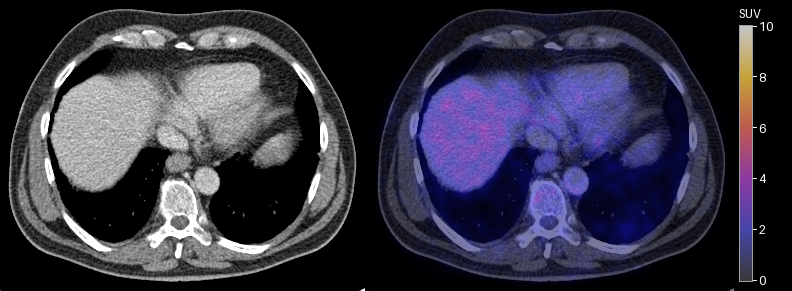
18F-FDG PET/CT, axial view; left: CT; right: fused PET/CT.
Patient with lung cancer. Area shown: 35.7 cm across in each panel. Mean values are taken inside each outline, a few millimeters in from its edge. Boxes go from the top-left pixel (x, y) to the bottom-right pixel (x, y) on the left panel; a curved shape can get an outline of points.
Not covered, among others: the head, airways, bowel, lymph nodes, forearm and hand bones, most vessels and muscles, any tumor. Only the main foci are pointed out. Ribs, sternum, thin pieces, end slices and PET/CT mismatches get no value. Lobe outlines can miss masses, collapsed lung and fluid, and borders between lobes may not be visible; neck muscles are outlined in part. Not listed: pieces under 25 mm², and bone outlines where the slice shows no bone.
Lower chest and upper abdomen.
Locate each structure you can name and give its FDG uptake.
Liver, (51, 76) to (158, 188), SUVmean 2.6. Left lower lobe, (209, 109) to (319, 242), SUVmean 0.9. The right lower lobe is at (48, 140) to (167, 241), SUVmean 0.8. Right middle lobe: outline (102, 51) (107, 52) (104, 64) (95, 73) (69, 87) (56, 107) (56, 99) (65, 80) (92, 54). Left upper lobe: (296, 82) to (315, 115). The spleen is at (266, 136) to (287, 155). The myocardium is at (208, 85) to (267, 145), SUVmean 1.6. Right atrium at (160, 102) to (190, 133). Right ventricle, (173, 63) to (259, 119), SUVmean 1.7. Aorta, (194, 168) to (219, 195), SUVmean 1.8. Inferior vena cava: (157, 126) to (187, 150). The left deep back muscles are at (185, 239) to (227, 262), SUVmean 0.7. Right deep back muscles (128, 240) to (173, 262): SUVmean 0.7. Sternum at (177, 43) to (191, 49). Vertebrae (parts of two levels), (148, 182) to (210, 247) and (176, 243) to (181, 256), SUVmean 2.0. Right ribs: (54, 63) to (73, 87) and (42, 112) to (48, 136) and (45, 159) to (53, 182) and outline (65, 216) (92, 239) (106, 248) (110, 248) (110, 250) (99, 250) (80, 238) (72, 230). Left ribs at (294, 65) to (313, 93) and (320, 123) to (327, 150) and (308, 174) to (318, 202) and (199, 215) to (204, 223) and (217, 237) to (265, 252).